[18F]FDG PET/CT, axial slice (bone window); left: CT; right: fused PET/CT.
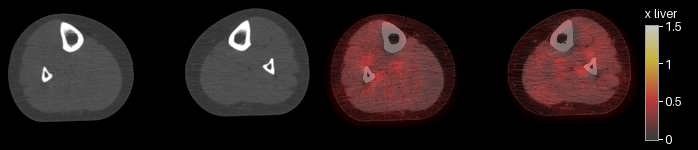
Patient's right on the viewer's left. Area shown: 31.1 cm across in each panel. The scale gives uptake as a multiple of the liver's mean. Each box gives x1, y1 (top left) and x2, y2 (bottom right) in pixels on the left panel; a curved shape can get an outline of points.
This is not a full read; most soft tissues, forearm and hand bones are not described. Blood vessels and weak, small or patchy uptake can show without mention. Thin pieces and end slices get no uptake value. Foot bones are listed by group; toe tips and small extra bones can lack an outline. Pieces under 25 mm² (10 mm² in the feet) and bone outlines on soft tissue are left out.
The slice passes through the lower legs.
Left fibula at x1=262 y1=58 x2=274 y2=74. Right fibula: x1=41 y1=67 x2=52 y2=82. Left tibia, x1=228 y1=20 x2=251 y2=51, mean uptake 0.1 times the liver's. The right tibia is at x1=59 y1=22 x2=83 y2=52, mean uptake 0.1 times the liver's.